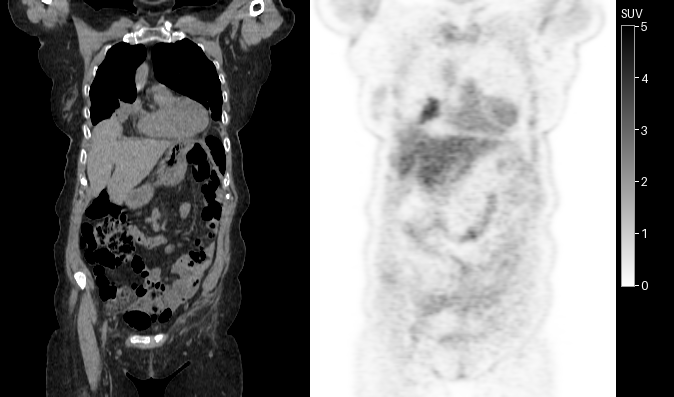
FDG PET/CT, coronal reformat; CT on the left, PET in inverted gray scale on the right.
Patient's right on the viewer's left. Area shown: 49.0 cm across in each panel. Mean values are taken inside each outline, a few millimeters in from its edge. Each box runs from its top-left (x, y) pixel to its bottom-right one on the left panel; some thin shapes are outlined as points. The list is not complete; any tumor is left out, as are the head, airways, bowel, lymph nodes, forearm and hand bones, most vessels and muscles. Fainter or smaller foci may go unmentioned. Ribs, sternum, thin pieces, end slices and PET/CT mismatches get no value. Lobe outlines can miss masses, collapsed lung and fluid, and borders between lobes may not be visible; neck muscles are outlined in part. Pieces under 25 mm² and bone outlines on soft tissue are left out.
The plane lies in the front part of the trunk.
Structures:
Liver: (88, 119) to (173, 203); mean SUV 2.2
Middle lobe of the right lung: (90, 95) to (134, 124); mean SUV 0.6
Upper lobe of the left lung: (152, 40) to (221, 118); mean SUV 0.4
Upper lobe of the right lung: (90, 44) to (145, 97); mean SUV 0.4
Stomach with its contents: outline (179, 141) (185, 142) (190, 146) (186, 153) (186, 169) (181, 180) (171, 187) (169, 185) (155, 187) (153, 196) (145, 205) (127, 205) (126, 197) (129, 191) (137, 190) (145, 184) (153, 184) (157, 178) (156, 170) (159, 162) (166, 157) (169, 146); mean SUV 0.9
Heart muscle: outline (180, 98) (192, 98) (202, 105) (207, 112) (208, 122) (205, 129) (200, 133) (187, 133) (174, 124) (171, 117) (171, 109); mean SUV 1.6
Right atrium: (130, 102) to (140, 115)
Left ventricle: (179, 104) to (203, 129); mean SUV 1.9
Right ventricle: (138, 90) to (190, 138); mean SUV 1.7
Aorta: (137, 65) to (147, 87)
Right femoral artery: (102, 323) to (105, 338)
Pulmonary artery: (152, 84) to (165, 90)
Right iliopsoas muscle: (90, 304) to (95, 324)
Left pubic bone near the pubic tubercle: (155, 336) to (161, 342)
Right iliac bone: (74, 272) to (84, 287); mean SUV 1.4
Right pubic bone near the pubic tubercle: (130, 336) to (148, 343)
Left clavicle: (165, 23) to (169, 31)
Left humerus: (249, 0) to (263, 17); mean SUV 0.6
Right humerus: (41, 0) to (50, 4)
Sternum: (135, 28) to (169, 43)
Right ribs: (123, 35) to (127, 41) and (105, 46) to (110, 52) and (93, 67) to (96, 75) and (85, 86) to (88, 96) and (85, 109) to (89, 117) and (84, 126) to (89, 138) and (80, 149) to (85, 162) and (79, 174) to (84, 183)
Left ribs: (177, 33) to (182, 39) and (198, 44) to (203, 50) and (213, 61) to (218, 69) and (219, 76) to (223, 83) and (222, 93) to (226, 101) and (222, 112) to (226, 124) and (224, 139) to (229, 152) and (224, 174) to (228, 185)